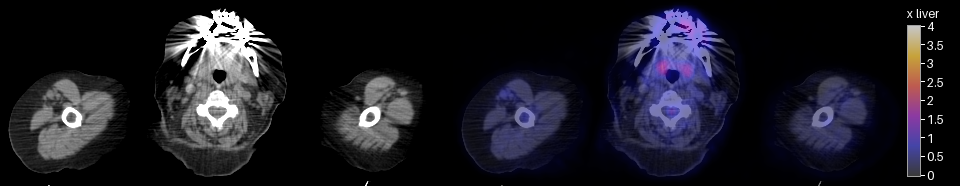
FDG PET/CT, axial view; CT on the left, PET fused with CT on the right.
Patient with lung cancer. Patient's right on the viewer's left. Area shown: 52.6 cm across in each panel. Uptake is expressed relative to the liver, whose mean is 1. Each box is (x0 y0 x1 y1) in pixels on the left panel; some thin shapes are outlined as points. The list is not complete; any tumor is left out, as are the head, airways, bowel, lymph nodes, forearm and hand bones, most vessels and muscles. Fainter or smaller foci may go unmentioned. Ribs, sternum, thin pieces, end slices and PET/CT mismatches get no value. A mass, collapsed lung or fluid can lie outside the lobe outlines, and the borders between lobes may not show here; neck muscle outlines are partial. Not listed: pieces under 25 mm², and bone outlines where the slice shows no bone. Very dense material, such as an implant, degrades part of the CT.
Level of the middle cervical spine.
On this slice:
Left humerus: (360 107 380 126); mean uptake 0.4 times the liver's
Right humerus: (62 107 80 127); mean uptake 0.6 times the liver's
Cervical vertebrae (parts of two levels): (210 90 224 99) and outline 225,97 229,100 239,99 232,101 237,113 234,117 227,117 219,129 212,126 207,116 198,114 197,107 204,105 207,102 204,100 209,98 220,102
Focal uptake at the level of the middle of the neck, near the midline, in front of the spine, at (205 62 213 73): peak uptake 1.8 times the liver's mean. A focus of increased uptake lies at the level of the middle of the neck, over 4 cm in front of the spine, at (228 22 237 30); peak uptake 1.5 times the liver's mean. There is a focus of increased uptake at the level of the middle of the neck, left of the midline, in front of the spine (peak uptake 1.5 times the liver's mean), at (231 67 236 74).